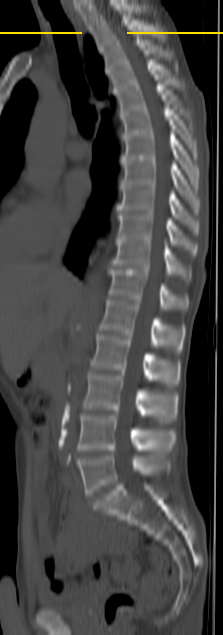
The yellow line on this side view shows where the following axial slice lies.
Level: T2.
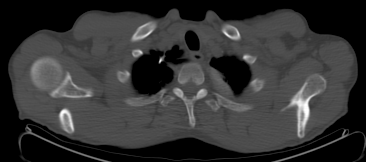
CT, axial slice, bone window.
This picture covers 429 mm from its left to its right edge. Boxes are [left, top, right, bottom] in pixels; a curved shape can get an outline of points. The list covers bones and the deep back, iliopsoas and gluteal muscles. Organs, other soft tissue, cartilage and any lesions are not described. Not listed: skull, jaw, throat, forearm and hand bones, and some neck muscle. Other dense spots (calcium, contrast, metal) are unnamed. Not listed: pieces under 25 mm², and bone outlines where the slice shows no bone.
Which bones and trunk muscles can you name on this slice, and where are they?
Labeled structures:
- T2: [178, 63, 203, 84] and outline 175,93 187,99 205,94 192,103 194,119 194,125 192,127 190,126 186,105
- Part of T3: [206, 99, 218, 110] and [161, 96, 173, 105] and [174, 88, 182, 94] and [197, 89, 205, 94]
- Left rib 1: [243, 55, 255, 63]
- Left rib 2: [249, 79, 263, 91]
- Left rib 3: [217, 95, 250, 111]
- Right rib 1: [132, 46, 142, 57]
- Right rib 2: [117, 71, 129, 82]
- Right rib 3: [126, 91, 163, 105]
- Left clavicle: [222, 24, 240, 39]
- Right clavicle: [131, 22, 155, 41]
- Right humerus: [31, 57, 65, 92]
- Left scapula: [285, 74, 326, 137]
- Right scapula: outline 66,71 76,85 89,88 92,92 90,96 70,103 74,126 71,133 62,127 59,120 59,113 67,101 49,93 60,85
- Left paraspinal muscles: [195, 103, 219, 125]
- Right paraspinal muscles: [159, 100, 185, 123]